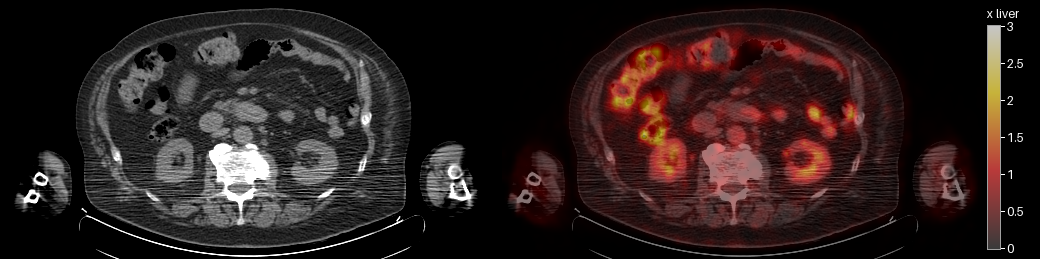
[18F]FDG PET/CT, transverse slice; left: CT; right: fused PET/CT.
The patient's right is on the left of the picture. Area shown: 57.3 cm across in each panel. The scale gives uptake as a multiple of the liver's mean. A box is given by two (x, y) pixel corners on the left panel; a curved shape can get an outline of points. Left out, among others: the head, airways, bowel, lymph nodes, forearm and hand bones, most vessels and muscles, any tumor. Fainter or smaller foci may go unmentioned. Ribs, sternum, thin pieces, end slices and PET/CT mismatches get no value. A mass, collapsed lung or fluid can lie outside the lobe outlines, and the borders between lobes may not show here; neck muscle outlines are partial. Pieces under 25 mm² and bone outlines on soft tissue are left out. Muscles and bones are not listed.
Abdomen.
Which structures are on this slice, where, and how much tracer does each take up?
Structures:
Left kidney: (291, 139)-(337, 185); mean uptake 1.2 times the liver's
Right kidney: (156, 138)-(193, 182); mean uptake 1.2 times the liver's
Pancreas: (214, 98)-(237, 112)
Stomach: (181, 75)-(195, 94)
Aorta: (233, 125)-(253, 142); mean uptake 0.8 times the liver's
Inferior vena cava: (213, 128)-(228, 136)
On PET there is increased uptake at (163, 137)-(167, 141) and (166, 130)-(168, 135), in or next to the right kidney (highest among them: peak uptake 2.2 times the liver's mean).
There is increased uptake at (149, 132)-(153, 137) (peak uptake 2.5 times the liver's mean).